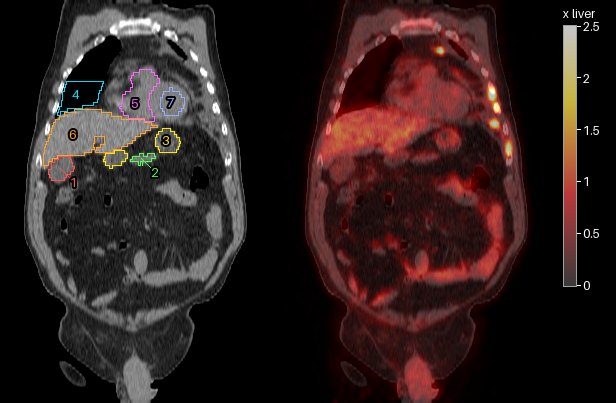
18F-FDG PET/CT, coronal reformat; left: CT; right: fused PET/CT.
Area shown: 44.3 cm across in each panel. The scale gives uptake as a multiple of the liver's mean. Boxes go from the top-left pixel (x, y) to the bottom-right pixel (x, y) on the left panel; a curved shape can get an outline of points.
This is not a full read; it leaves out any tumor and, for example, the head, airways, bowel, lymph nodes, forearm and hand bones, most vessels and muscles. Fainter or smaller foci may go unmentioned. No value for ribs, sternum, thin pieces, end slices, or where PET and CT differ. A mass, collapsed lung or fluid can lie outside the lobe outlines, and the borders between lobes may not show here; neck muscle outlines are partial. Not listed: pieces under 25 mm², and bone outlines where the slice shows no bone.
The plane lies in the front part of the trunk.
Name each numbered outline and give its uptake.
1: gallbladder, mean uptake 0.5 times the liver's
2: pancreas
3: stomach, mean uptake 0.6 times the liver's
4: right middle lobe, mean uptake 0.3 times the liver's
5: right ventricle, mean uptake 0.6 times the liver's
6: liver, here 0.9 times the whole liver's mean
7: left ventricle, mean uptake 0.6 times the liver's
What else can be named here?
Right upper lobe: (68, 37) to (118, 80); mean uptake 0.2 times the liver's
Myocardium: (149, 81) to (189, 121); mean uptake 0.5 times the liver's
Right atrium: (105, 81) to (121, 108)
Portal and splenic vein: (97, 137) to (99, 140)
Sternum: (117, 19) to (153, 33)
Right ribs: (95, 37) to (102, 43) and (78, 56) to (82, 61) and (64, 69) to (71, 77) and (59, 84) to (63, 93) and (53, 103) to (58, 111) and (45, 125) to (49, 133) and (36, 156) to (41, 165)
Left ribs: (166, 31) to (176, 40) and (191, 53) to (196, 61) and (201, 69) to (206, 77) and (207, 84) to (213, 93) and (213, 103) to (219, 111) and (222, 125) to (226, 133) and (225, 153) to (231, 165)
A focus of increased uptake lies in the chest, left of the midline, next to a left rib, at (207, 87) to (217, 108); peak above 2.5 times the liver's mean, the top of the scale. A focus of increased uptake lies in the lower chest or upper abdomen, left of the midline, at (210, 122) to (216, 127); peak above 2.5 times the liver's mean, the top of the scale. A focus of increased uptake lies in the chest, left of the midline, at (155, 47) to (162, 52); peak above 2.5 times the liver's mean, the top of the scale.
There is increased uptake at (226, 144) to (229, 152) (peak above 2.5 times the liver's mean, the top of the scale).